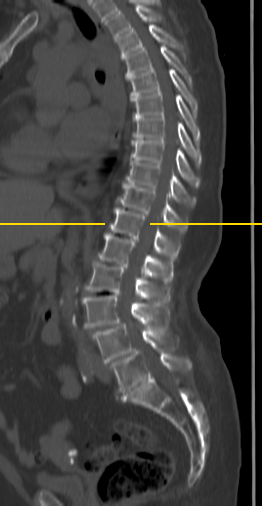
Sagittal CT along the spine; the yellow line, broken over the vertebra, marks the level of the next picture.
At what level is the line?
The line runs through the body of T12.
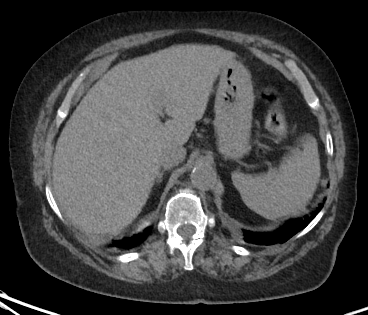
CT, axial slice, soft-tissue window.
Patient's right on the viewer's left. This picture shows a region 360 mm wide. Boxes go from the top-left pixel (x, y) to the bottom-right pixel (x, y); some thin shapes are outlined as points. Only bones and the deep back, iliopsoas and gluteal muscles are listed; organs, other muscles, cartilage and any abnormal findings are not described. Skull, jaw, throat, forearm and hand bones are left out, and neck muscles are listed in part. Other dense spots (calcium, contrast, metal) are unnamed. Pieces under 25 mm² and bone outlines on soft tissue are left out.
Part of T11 at outline (198, 239) (201, 240) (201, 243) (194, 249) (190, 258) (192, 268) (186, 269) (184, 254) (179, 248) (173, 248) (172, 244) (179, 242) (188, 246). T12 vertebra: (164, 193) to (206, 251). Left 9th rib at (327, 134) to (332, 154). The left 10th rib is at (298, 213) to (321, 236). The left 11th rib is at (233, 247) to (248, 254). Right 10th rib: (46, 187) to (61, 218). Right 11th rib: (119, 253) to (138, 261). Left deep back muscles: (195, 244) to (249, 275). Right deep back muscles at (119, 245) to (182, 278).